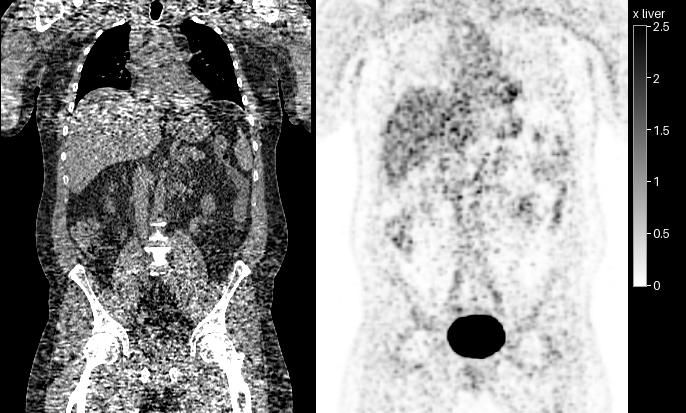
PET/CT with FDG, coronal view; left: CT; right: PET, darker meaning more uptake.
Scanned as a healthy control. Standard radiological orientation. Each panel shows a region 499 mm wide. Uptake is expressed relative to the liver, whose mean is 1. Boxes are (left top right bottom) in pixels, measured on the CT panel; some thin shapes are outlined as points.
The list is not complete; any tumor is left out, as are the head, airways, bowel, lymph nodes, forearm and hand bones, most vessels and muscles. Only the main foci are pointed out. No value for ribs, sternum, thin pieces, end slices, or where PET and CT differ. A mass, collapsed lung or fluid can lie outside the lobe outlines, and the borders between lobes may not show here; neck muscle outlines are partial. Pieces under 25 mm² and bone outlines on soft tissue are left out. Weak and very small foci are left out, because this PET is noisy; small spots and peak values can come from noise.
The plane lies in the middle of the trunk.
[{"structure": "left adrenal gland", "location": "(175 165 179 172)"}, {"structure": "urinary bladder", "location": "(138 338 182 353)", "uptake": "peak above 2.5 times the liver's mean, the top of the scale"}, {"structure": "left kidney", "location": "(202 199 213 211)"}, {"structure": "right kidney", "location": "(107 205 112 211)"}, {"structure": "liver", "location": "(65 89 160 194)", "uptake": "mean uptake on this slice 1.0 times the whole liver's mean"}, {"structure": "left lower lobe", "location": "(236 103 242 107)"}, {"structure": "right lower lobe", "location": "(75 88 100 104)"}, {"structure": "right middle lobe", "location": "(77 67 129 91)", "uptake": "mean uptake 0.2 times the liver's"}, {"structure": "left upper lobe", "location": "(180 22 242 102)", "uptake": "mean uptake 0.2 times the liver's"}, {"structure": "right upper lobe", "location": "(82 25 129 69)", "uptake": "mean uptake 0.2 times the liver's"}, {"structure": "pancreas", "location": "(180 148 205 160)", "uptake": "mean uptake 0.5 times the liver's"}, {"structure": "spleen", "location": "(235 132 251 170)", "uptake": "mean uptake 0.7 times the liver's"}, {"structure": "stomach", "location": "(170 114 210 144)", "uptake": "mean uptake 0.8 times the liver's"}, {"structure": "left thyroid lobe", "location": "(165 0 170 8)"}, {"structure": "right thyroid lobe", "location": "(144 1 147 8)"}, {"structure": "myocardium", "location": "(173 78 205 109)", "uptake": "mean uptake 1.3 times the liver's"}, {"structure": "left atrium", "location": "(141 67 184 100)", "uptake": "mean uptake 0.9 times the liver's"}, {"structure": "right atrium", "location": "(136 86 154 100)", "uptake": "mean uptake 1.0 times the liver's"}, {"structure": "left ventricle", "location": "(175 83 193 100)", "uptake": "mean uptake 1.1 times the liver's"}, {"structure": "aorta", "location": "(154 177 165 214) and (147 34 170 49)", "uptake": "mean uptake 0.9 times the liver's"}, {"structure": "right iliac artery", "location": "(133 284 140 296)"}, {"structure": "left iliac vein", "location": "outline 167,271 172,272 176,278 178,288 184,297 185,305 187,306 185,314 180,308 171,284 161,277", "uptake": "mean uptake 0.7 times the liver's"}, {"structure": "right iliac vein", "location": "(140 256 147 280) and (131 293 139 311)"}, {"structure": "inferior vena cava", "location": "(133 167 146 241) and (141 103 157 113)", "uptake": "mean uptake 0.9 times the liver's"}, {"structure": "portal and splenic vein", "location": "(124 144 134 151) and (180 157 186 163)"}, {"structure": "pulmonary artery", "location": "(143 45 180 65)", "uptake": "mean uptake 0.8 times the liver's"}, {"structure": "left gluteus medius", "location": "(237 278 257 342)", "uptake": "mean uptake 0.3 times the liver's"}, {"structure": "right gluteus medius", "location": "(56 289 76 346)", "uptake": "mean uptake 0.2 times the liver's"}, {"structure": "left gluteus minimus", "location": "(226 291 243 345)", "uptake": "mean uptake 0.3 times the liver's"}, {"structure": "right gluteus minimus", "location": "(76 287 91 334)", "uptake": "mean uptake 0.2 times the liver's"}, {"structure": "left iliopsoas", "location": "(173 230 231 320)", "uptake": "mean uptake 0.2 times the liver's"}, {"structure": "right iliopsoas", "location": "(88 237 140 321)", "uptake": "mean uptake 0.2 times the liver's"}, {"structure": "left ilium and acetabulum", "location": "outline 236,261 243,262 249,273 237,284 229,297 223,316 225,331 223,334 209,334 203,340 197,340 195,352 190,355 191,335 197,324 211,311 226,290", "uptake": "mean uptake 0.5 times the liver's"}, {"structure": "left pubic bone", "location": "(169 366 177 381)"}, {"structure": "right ilium and acetabulum", "location": "outline 77,264 82,265 93,295 101,307 126,332 128,355 124,355 120,342 117,343 111,337 94,336 92,331 94,315 90,302 76,281 68,276 71,269", "uptake": "mean uptake 0.5 times the liver's"}, {"structure": "right inferior pubic (ischiopubic) ramus", "location": "(141 368 148 381)"}, {"structure": "right clavicle", "location": "(95 0 104 2)"}, {"structure": "left femur", "location": "(200 334 251 412)", "uptake": "mean uptake 0.3 times the liver's"}, {"structure": "right femur", "location": "outline 94,334 112,335 117,341 117,356 111,364 99,364 91,369 84,400 84,412 65,412 71,392 76,387 82,372 82,369 79,368 79,363 82,368 85,367 83,349 91,335", "uptake": "mean uptake 0.2 times the liver's"}, {"structure": "left humerus", "location": "(252 0 281 22)", "uptake": "mean uptake 0.3 times the liver's"}, {"structure": "right humerus", "location": "(33 0 63 31)", "uptake": "mean uptake 0.3 times the liver's"}, {"structure": "left scapula", "location": "(233 0 242 3)"}, {"structure": "right scapula", "location": "(73 0 82 6)"}, {"structure": "vertebrae (parts of three levels)", "location": "(153 223 165 226) and (149 230 167 239) and (145 248 170 264) and (151 272 156 274)"}, {"structure": "right ribs", "location": "(112 19 123 25) and (96 29 101 36) and (84 47 89 53) and (77 66 81 71) and (73 83 76 90) and (69 103 73 112) and (63 126 67 134) and (61 152 64 159) and (63 176 67 182)"}, {"structure": "left ribs", "location": "(192 16 203 22) and (214 28 220 33) and (228 44 232 50) and (233 62 237 68) and (236 78 241 85) and (242 97 246 103) and (249 114 252 123) and (253 141 256 150) and (254 170 257 179)"}]
Increased uptake in or close to the urinary bladder lies at (131 315 188 358); peak above 2.5 times the liver's mean, the top of the scale. The bladder's area of uptake on PET is larger than its outline on the CT.